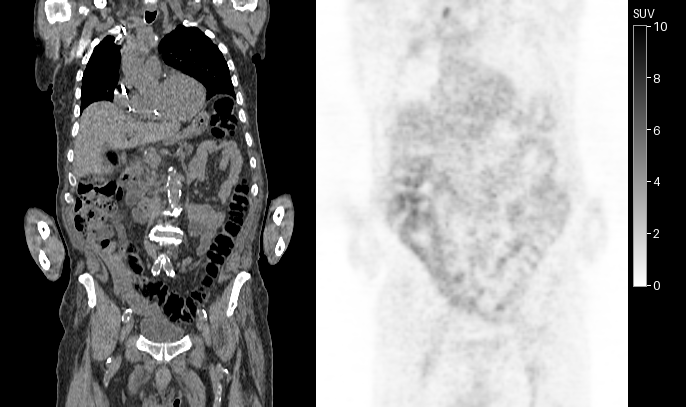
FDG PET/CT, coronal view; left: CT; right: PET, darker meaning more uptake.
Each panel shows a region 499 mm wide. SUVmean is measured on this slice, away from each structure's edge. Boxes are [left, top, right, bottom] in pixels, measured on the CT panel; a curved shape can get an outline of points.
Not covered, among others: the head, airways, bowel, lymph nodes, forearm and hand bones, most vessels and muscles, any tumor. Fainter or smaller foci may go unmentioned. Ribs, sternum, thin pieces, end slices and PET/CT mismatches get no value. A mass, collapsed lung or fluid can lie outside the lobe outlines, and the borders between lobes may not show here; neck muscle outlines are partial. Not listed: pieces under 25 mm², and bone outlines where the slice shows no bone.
The plane lies in the front part of the trunk.
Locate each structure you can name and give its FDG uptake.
Anatomy and uptake:
- Urinary bladder: [140, 317, 182, 340]; peak SUV 1.7 in this picture
- Gallbladder: [103, 144, 109, 151]
- Liver: [73, 101, 179, 177]; SUVmean 2.2
- Left lower lobe: [229, 92, 234, 97]
- Right middle lobe: [80, 77, 117, 110]; SUVmean 0.5
- Left upper lobe: [158, 26, 232, 98]; SUVmean 0.7
- Right upper lobe: [82, 36, 119, 82]; SUVmean 0.9
- Pancreas: [136, 161, 156, 194] and [180, 143, 192, 155]; SUVmean 1.6
- Stomach: outline 200,113 205,113 208,116 207,125 203,132 196,136 191,134 171,142 173,137 189,128; SUVmean 1.9
- Myocardium: outline 169,73 184,73 196,79 203,86 204,98 199,112 184,119 166,119 157,112 153,98 157,99 171,113 187,113 197,102 197,90 194,84 187,80 176,78 163,87 159,85 160,81; SUVmean 2.2
- Right atrium: [113, 79, 140, 108]; SUVmean 1.8
- Left ventricle: [153, 79, 196, 112]; SUVmean 2.4
- Right ventricle: [130, 98, 163, 119]; SUVmean 2.4
- Aorta: [122, 36, 156, 93] and [166, 171, 181, 205]; SUVmean 2.0
- Left common iliac artery: [163, 259, 174, 277]; SUVmean 1.9
- Left external iliac artery: [197, 309, 205, 318]
- Right common iliac artery: [151, 259, 162, 275]
- Right external iliac artery: [122, 308, 131, 320]
- Left external iliac or femoral vein: [195, 317, 203, 333]
- Right external iliac or femoral vein: [124, 317, 133, 333]
- Inferior vena cava: [152, 193, 158, 211] and [148, 244, 152, 247]
- Portal and splenic vein: [141, 154, 159, 162] and [177, 152, 184, 158]
- Pulmonary artery: [144, 56, 159, 74]; SUVmean 2.1
- Left gluteus minimus: [237, 289, 248, 318]; SUVmean 0.8
- Right gluteus minimus: [82, 296, 84, 305]
- Left iliopsoas: [207, 279, 235, 361]; SUVmean 0.9
- Right iliopsoas: [92, 287, 120, 359]; SUVmean 0.8
- Left pubic bone: [164, 336, 191, 361]; SUVmean 1.5
- Left ilium: outline 243,270 248,272 249,277 243,281 236,296 234,308 231,314 227,316 226,311 232,297 233,283 237,274; SUVmean 1.1
- Right pubic bone: [136, 336, 161, 359]; SUVmean 1.4
- Right ilium: [79, 272, 95, 307]; SUVmean 1.1
- Right clavicle: [94, 0, 105, 8]
- Left humerus: [230, 0, 256, 10]; SUVmean 0.5
- Right humerus: [44, 0, 70, 23]; SUVmean 0.8
- Left scapula: [213, 0, 221, 5]
- Right scapula: [79, 6, 86, 12]
- Vertebrae (parts of three levels): [145, 0, 153, 1] and [163, 212, 167, 215] and [151, 223, 182, 232] and [154, 236, 176, 245]
- Right ribs: [110, 26, 118, 33] and [116, 36, 120, 38] and [91, 39, 97, 46] and [82, 54, 88, 63] and [77, 71, 81, 80] and [76, 88, 79, 97] and [74, 105, 79, 115] and [72, 122, 76, 136] and [68, 150, 72, 160] and [68, 173, 75, 183] and [65, 193, 70, 202]
- Left ribs: [183, 21, 196, 25] and [205, 30, 213, 37] and [218, 43, 226, 52] and [228, 60, 234, 68] and [232, 75, 236, 85] and [236, 92, 241, 104] and [239, 109, 245, 121] and [246, 133, 250, 145] and [250, 158, 255, 166] and [251, 184, 257, 194]
There is a focus of increased uptake in the lower neck or upper chest, right of the midline (peak SUV 4.5 in this picture), at [127, 8, 132, 18].
There is increased uptake outside the named organs at [82, 193, 104, 209], [94, 206, 101, 220], [88, 178, 93, 185], [90, 223, 98, 228], [97, 180, 102, 187] and [108, 214, 113, 218] (brightest of these: peak SUV 5.5 in this picture).